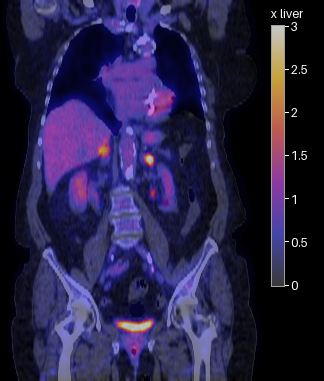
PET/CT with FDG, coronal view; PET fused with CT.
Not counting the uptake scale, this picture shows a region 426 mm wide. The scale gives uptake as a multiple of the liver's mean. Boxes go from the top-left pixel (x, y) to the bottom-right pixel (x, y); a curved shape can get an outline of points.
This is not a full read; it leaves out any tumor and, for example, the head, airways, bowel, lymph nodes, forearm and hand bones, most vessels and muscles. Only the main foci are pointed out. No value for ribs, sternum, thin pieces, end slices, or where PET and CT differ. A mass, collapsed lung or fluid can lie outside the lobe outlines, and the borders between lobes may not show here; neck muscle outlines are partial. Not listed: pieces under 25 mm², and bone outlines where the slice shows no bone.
The plane lies in the middle of the trunk.
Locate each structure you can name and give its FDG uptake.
The left adrenal gland is at (140, 150) to (150, 161). The right adrenal gland is at (101, 150) to (109, 165). Urinary bladder, (115, 319) to (153, 330), peak above 3 times the liver's mean, the top of the scale. The left kidney is at (157, 162) to (176, 211), mean uptake 1.0 times the liver's. Right kidney, (69, 172) to (86, 211), mean uptake 1.1 times the liver's. The liver is at (43, 100) to (110, 193), mean uptake on this slice 1.0 times the whole liver's mean. Right lower lobe, outline (52, 87) (83, 87) (84, 91) (91, 91) (92, 94) (104, 94) (104, 102) (119, 125) (116, 133) (108, 127) (106, 121) (103, 121) (97, 115) (90, 103) (86, 102) (85, 99) (81, 99) (80, 96) (70, 96) (69, 99) (64, 99) (63, 102) (59, 102) (58, 105) (54, 105) (48, 111), mean uptake 0.4 times the liver's. Right middle lobe (53, 75) to (104, 93): mean uptake 0.3 times the liver's. Left upper lobe (155, 25) to (203, 118): mean uptake 0.2 times the liver's. Right upper lobe (57, 25) to (123, 77): mean uptake 0.2 times the liver's. Pancreas: (158, 150) to (170, 158). Stomach (141, 131) to (164, 146): mean uptake 1.0 times the liver's. Left thyroid lobe at (139, 9) to (143, 18). Myocardium at (146, 84) to (173, 124). Left atrium (114, 81) to (151, 115): mean uptake 0.9 times the liver's. The right atrium is at (117, 112) to (119, 115). The left ventricle is at (147, 94) to (162, 115). Aorta, (119, 128) to (135, 177) and (144, 44) to (149, 49), mean uptake 0.9 times the liver's. Left iliac artery: (147, 253) to (151, 261). The left iliac vein is at (134, 244) to (146, 258) and (156, 272) to (162, 283). The right iliac vein is at (109, 244) to (116, 255) and (100, 272) to (105, 283). Inferior vena cava at (117, 112) to (127, 121). Portal and splenic vein at (152, 147) to (156, 152). The pulmonary artery is at (111, 56) to (154, 77), mean uptake 0.9 times the liver's. Left gluteus medius (209, 253) to (229, 314): mean uptake 0.3 times the liver's. The right gluteus medius is at (33, 262) to (53, 321), mean uptake 0.3 times the liver's. The left gluteus minimus is at (197, 272) to (209, 311). The right gluteus minimus is at (53, 272) to (65, 314), mean uptake 0.3 times the liver's. Left iliopsoas, outline (138, 200) (141, 200) (143, 205) (146, 206) (151, 218) (154, 219) (162, 231) (167, 247) (170, 269) (175, 269) (177, 262) (180, 262) (181, 259) (190, 259) (193, 253) (201, 250) (200, 261) (178, 283) (170, 283) (169, 280) (163, 277) (150, 252) (142, 218) (142, 209) (138, 205), mean uptake 0.3 times the liver's. Right iliopsoas, outline (102, 219) (106, 219) (107, 225) (105, 255) (91, 289) (84, 289) (80, 283) (73, 280) (66, 272) (72, 272) (73, 269) (76, 272) (85, 271) (84, 253) (86, 244) (97, 233), mean uptake 0.3 times the liver's. Left ilium and acetabulum outline (208, 237) (214, 240) (217, 252) (213, 252) (209, 256) (200, 272) (194, 290) (194, 296) (197, 300) (196, 305) (181, 305) (180, 308) (176, 308) (173, 321) (170, 322) (168, 327) (168, 309) (171, 297) (174, 296) (174, 290) (180, 281) (183, 281) (199, 264) (204, 252) (205, 240): mean uptake 0.5 times the liver's. The left inferior pubic (ischiopubic) ramus is at (147, 340) to (154, 352). Right ilium and acetabulum outline (48, 247) (52, 250) (53, 258) (63, 274) (72, 278) (76, 284) (80, 284) (84, 290) (88, 290) (97, 309) (99, 330) (97, 330) (90, 311) (86, 311) (85, 308) (67, 308) (69, 297) (63, 281) (43, 255) (44, 250) (47, 250): mean uptake 0.5 times the liver's. The right inferior pubic (ischiopubic) ramus is at (112, 344) to (118, 352). Left clavicle: (161, 6) to (169, 15). The right clavicle is at (84, 0) to (92, 8). Left femur (171, 303) to (216, 380): mean uptake 0.3 times the liver's. The right femur is at (55, 306) to (94, 380), mean uptake 0.3 times the liver's. Right humerus (35, 0) to (55, 15): mean uptake 0.3 times the liver's. Vertebrae (parts of four levels) (114, 187) to (128, 193) and (110, 194) to (136, 214) and (112, 215) to (141, 236) and (117, 237) to (137, 246): mean uptake 0.8 times the liver's. Right ribs: (91, 19) to (100, 24) and (75, 28) to (79, 33) and (64, 44) to (68, 49) and (59, 56) to (61, 61) and (53, 69) to (57, 74) and (47, 84) to (51, 90) and (45, 97) to (49, 105) and (41, 116) to (44, 124) and (38, 137) to (41, 146) and (37, 162) to (39, 168). Left ribs at (160, 22) to (170, 30) and (181, 34) to (185, 40) and (193, 59) to (198, 68) and (198, 75) to (201, 80) and (201, 87) to (204, 96) and (202, 103) to (206, 111) and (206, 122) to (209, 130) and (207, 141) to (210, 149) and (211, 162) to (214, 168).
There is a focus of increased uptake over the left adrenal gland (peak above 3 times the liver's mean, the top of the scale), at (146, 156) to (153, 165).
Further areas of uptake in the abdomen or pelvis: (99, 147) to (106, 155); peak uptake 2.7 times the liver's mean.